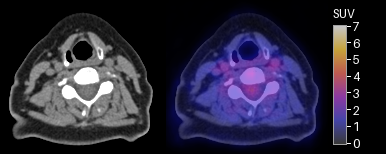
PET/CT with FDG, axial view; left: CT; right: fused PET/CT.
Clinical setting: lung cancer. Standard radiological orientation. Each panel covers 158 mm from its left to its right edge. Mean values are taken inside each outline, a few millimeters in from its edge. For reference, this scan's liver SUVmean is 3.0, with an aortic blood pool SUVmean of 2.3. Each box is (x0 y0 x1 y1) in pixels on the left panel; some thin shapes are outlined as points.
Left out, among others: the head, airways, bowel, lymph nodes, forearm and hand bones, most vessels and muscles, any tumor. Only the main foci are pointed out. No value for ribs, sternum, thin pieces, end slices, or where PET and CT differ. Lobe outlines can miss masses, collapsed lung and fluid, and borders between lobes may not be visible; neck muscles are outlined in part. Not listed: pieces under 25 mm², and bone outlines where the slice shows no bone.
Middle of the neck.
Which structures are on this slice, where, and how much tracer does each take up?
Outlined structures:
Cervical vertebrae (parts of two levels): (74 68 96 82) and outline 105,82 112,83 112,89 109,92 100,93 89,106 86,106 76,96 70,98 63,96 63,87 69,85 80,99 89,102 99,92 100,85